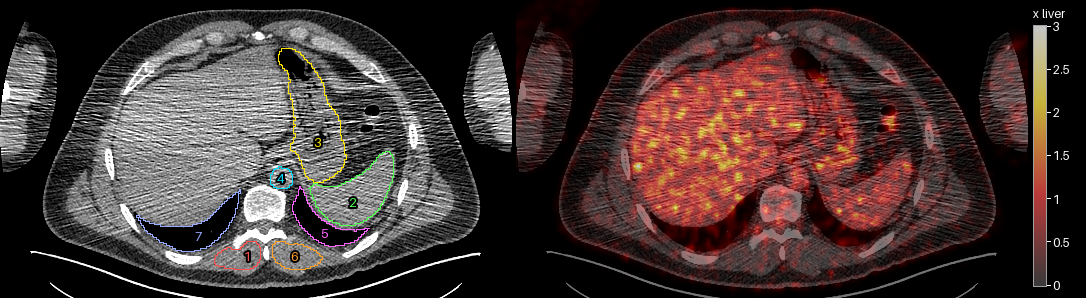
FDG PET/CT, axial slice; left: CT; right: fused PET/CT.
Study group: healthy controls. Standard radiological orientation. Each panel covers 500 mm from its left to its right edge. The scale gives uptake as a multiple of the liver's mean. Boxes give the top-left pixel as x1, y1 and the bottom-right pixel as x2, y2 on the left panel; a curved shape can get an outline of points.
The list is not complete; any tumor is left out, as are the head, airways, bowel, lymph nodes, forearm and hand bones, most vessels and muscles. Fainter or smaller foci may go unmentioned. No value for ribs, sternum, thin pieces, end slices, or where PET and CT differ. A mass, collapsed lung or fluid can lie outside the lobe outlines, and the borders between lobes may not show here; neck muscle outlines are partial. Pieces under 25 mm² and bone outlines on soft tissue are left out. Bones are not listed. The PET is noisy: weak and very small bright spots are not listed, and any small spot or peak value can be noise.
Lower chest and upper abdomen.
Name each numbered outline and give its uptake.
1: right deep back muscles, mean uptake 0.2 times the liver's
2: spleen, mean uptake 0.7 times the liver's
3: stomach, mean uptake 0.8 times the liver's; in or next to it: peak uptake 2.5 times the liver's mean
4: aorta, mean uptake 1.0 times the liver's
5: left lower lobe, mean uptake 0.3 times the liver's
6: left deep back muscles, mean uptake 0.2 times the liver's
7: right lower lobe, mean uptake 0.3 times the liver's
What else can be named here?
Liver: x1=115 y1=45 x2=294 y2=223; mean uptake on this slice 1.1 times the whole liver's mean
Inferior vena cava: x1=236 y1=158 x2=252 y2=177; mean uptake 0.8 times the liver's